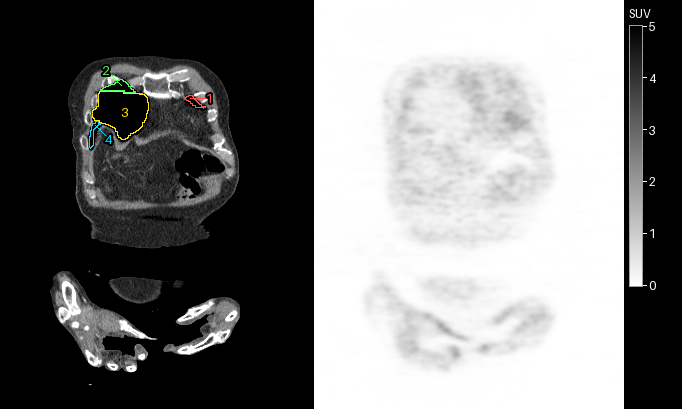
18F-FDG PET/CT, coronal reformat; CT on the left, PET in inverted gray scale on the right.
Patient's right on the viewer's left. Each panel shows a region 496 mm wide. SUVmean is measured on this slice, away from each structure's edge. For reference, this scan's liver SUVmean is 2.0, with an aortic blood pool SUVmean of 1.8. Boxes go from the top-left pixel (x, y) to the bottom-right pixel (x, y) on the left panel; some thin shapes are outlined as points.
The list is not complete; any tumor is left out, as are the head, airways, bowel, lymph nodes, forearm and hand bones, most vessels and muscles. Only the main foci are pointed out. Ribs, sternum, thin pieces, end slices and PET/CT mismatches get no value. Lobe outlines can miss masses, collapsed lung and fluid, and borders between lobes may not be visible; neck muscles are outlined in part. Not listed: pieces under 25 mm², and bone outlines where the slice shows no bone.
The plane lies in the front part of the trunk.
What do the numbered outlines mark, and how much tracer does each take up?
1: left upper lobe
2: right upper lobe
3: right middle lobe, SUVmean 0.4, well below the liver
4: right lower lobe
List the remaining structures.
Liver: (112, 153) to (119, 157)
Sternum: (142, 73) to (172, 98)
Right ribs: (92, 94) to (96, 104) and (85, 112) to (91, 123) and (81, 136) to (87, 148)